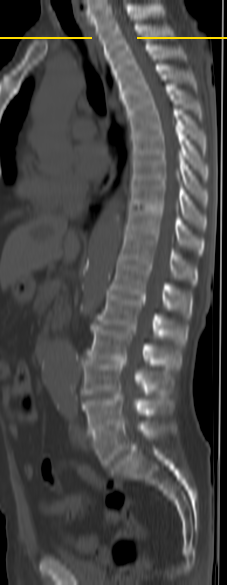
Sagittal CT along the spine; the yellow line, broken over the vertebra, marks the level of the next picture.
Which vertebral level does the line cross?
The line crosses the T2 vertebral body.
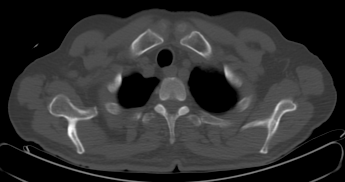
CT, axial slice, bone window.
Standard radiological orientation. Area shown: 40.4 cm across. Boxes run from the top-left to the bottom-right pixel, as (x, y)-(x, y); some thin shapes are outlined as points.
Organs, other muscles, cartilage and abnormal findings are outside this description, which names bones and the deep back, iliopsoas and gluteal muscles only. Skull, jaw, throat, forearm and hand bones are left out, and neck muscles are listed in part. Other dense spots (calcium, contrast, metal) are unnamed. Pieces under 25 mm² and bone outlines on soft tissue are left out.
T2 vertebra: (159, 78)-(185, 100) and outline (155, 107) (172, 115) (175, 115) (179, 111) (187, 110) (186, 113) (181, 114) (174, 121) (172, 142) (170, 141) (168, 123) (165, 117) (155, 110). The part of T3 is at (188, 115)-(200, 125) and (142, 113)-(153, 121) and (179, 106)-(187, 111) and (156, 105)-(164, 109). Left 1st rib at (224, 66)-(240, 86). The left 2nd rib is at (237, 97)-(250, 111). Left 3rd rib: (201, 114)-(229, 126). The right 1st rib is at (108, 72)-(121, 92). Right 2nd rib: (106, 103)-(119, 113). Sternum at (180, 25)-(185, 32). Left clavicle: (180, 31)-(214, 57). Right clavicle at (128, 29)-(163, 56). Left scapula at outline (283, 98) (291, 98) (296, 103) (296, 108) (282, 115) (267, 151) (261, 152) (267, 137) (266, 128) (247, 125) (267, 116). Right scapula at outline (59, 93) (65, 94) (79, 108) (95, 107) (97, 110) (94, 116) (80, 121) (76, 127) (77, 136) (84, 149) (81, 153) (67, 135) (67, 120) (52, 115) (48, 109) (51, 99). The left deep back muscles are at (176, 118)-(198, 141). The right deep back muscles are at (143, 115)-(166, 138).